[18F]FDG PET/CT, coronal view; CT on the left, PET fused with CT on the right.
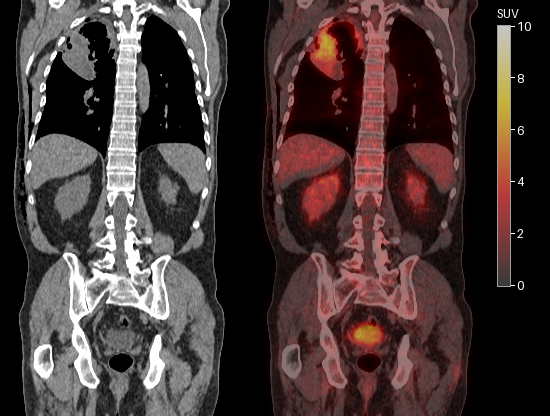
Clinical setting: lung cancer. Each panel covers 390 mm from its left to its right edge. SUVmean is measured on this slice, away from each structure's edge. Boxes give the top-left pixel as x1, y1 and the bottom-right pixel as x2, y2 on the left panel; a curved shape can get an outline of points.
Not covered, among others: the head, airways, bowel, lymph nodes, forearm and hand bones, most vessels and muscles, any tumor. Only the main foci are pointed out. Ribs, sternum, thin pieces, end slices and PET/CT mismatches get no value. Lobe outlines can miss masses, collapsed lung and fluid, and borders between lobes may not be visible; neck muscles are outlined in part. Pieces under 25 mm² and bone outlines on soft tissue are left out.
The plane lies in the back part of the trunk.
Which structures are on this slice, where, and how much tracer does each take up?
The left kidney is at x1=158 y1=176 x2=178 y2=203. Right kidney x1=55 y1=174 x2=90 y2=218: SUVmean 3.2. Liver, x1=31 y1=135 x2=96 y2=188, SUVmean 2.1. The left lower lobe is at x1=139 y1=47 x2=204 y2=151, SUVmean 0.6. Right lower lobe x1=37 y1=67 x2=114 y2=155: SUVmean 0.6. Right middle lobe at x1=46 y1=82 x2=78 y2=96. The left upper lobe is at x1=142 y1=17 x2=190 y2=65, SUVmean 0.5. Right upper lobe outline 89,24 94,24 99,28 105,43 105,53 112,60 114,66 112,70 97,78 100,69 94,65 98,61 98,58 95,57 96,49 93,48 94,45 91,44 89,36 83,31 83,28 and x1=46 y1=54 x2=82 y2=85: SUVmean 0.7. The spleen is at x1=158 y1=142 x2=204 y2=192, SUVmean 1.9. Aorta x1=136 y1=64 x2=149 y2=113: SUVmean 1.8. Left deep back muscles at x1=137 y1=0 x2=141 y2=1. The left gluteus maximus is at x1=179 y1=309 x2=211 y2=415, SUVmean 0.7. Left gluteus medius, x1=166 y1=260 x2=200 y2=331, SUVmean 0.9. The right gluteus medius is at x1=32 y1=259 x2=65 y2=342, SUVmean 0.7. The right gluteus minimus is at x1=64 y1=307 x2=66 y2=316. The left psoas is at x1=139 y1=201 x2=147 y2=220. The right psoas is at x1=93 y1=187 x2=105 y2=237, SUVmean 0.5. Left ilium x1=151 y1=255 x2=169 y2=319: SUVmean 1.7. Left hip bone x1=144 y1=335 x2=164 y2=389: SUVmean 1.3. Right ilium and ischium, outline 64,253 73,253 75,255 78,273 82,275 84,301 88,312 77,320 77,325 82,330 89,350 92,370 98,380 96,387 88,387 81,383 74,364 78,354 72,342 75,324 69,316 69,268 62,256, SUVmean 1.6. Sacrum, x1=85 y1=268 x2=155 y2=316, SUVmean 1.6. The right femur is at x1=33 y1=345 x2=52 y2=378, SUVmean 0.5. Left scapula outline 176,0 187,0 191,7 198,6 200,9 199,23 206,51 208,95 205,95 207,73 204,65 204,45 199,28 194,19 181,6 177,5: SUVmean 0.9. Right scapula x1=49 y1=0 x2=64 y2=8 and x1=26 y1=54 x2=32 y2=72: SUVmean 1.0. Vertebrae (parts of 17 levels), x1=101 y1=0 x2=108 y2=3 and x1=113 y1=0 x2=135 y2=6 and x1=130 y1=4 x2=150 y2=16 and x1=113 y1=7 x2=121 y2=16 and x1=130 y1=17 x2=137 y2=35 and x1=119 y1=22 x2=126 y2=35 and x1=119 y1=36 x2=138 y2=48 and x1=117 y1=49 x2=136 y2=63 and x1=116 y1=62 x2=135 y2=76 and x1=115 y1=75 x2=135 y2=89 and x1=114 y1=90 x2=135 y2=102 and x1=113 y1=105 x2=135 y2=117 and x1=111 y1=120 x2=135 y2=134 and x1=108 y1=135 x2=135 y2=151 and x1=106 y1=152 x2=135 y2=170 and x1=107 y1=172 x2=134 y2=190 and x1=108 y1=191 x2=116 y2=205 and x1=125 y1=193 x2=132 y2=205 and x1=125 y1=214 x2=136 y2=229 and x1=105 y1=215 x2=112 y2=228 and x1=95 y1=230 x2=114 y2=250 and x1=125 y1=230 x2=141 y2=256 and x1=144 y1=238 x2=150 y2=243 and x1=125 y1=249 x2=141 y2=267 and x1=93 y1=251 x2=113 y2=267, SUVmean 2.3. The right ribs are at x1=100 y1=7 x2=109 y2=12 and x1=70 y1=17 x2=83 y2=27 and x1=114 y1=21 x2=117 y2=25 and x1=117 y1=34 x2=118 y2=38 and x1=58 y1=37 x2=63 y2=46 and x1=50 y1=51 x2=56 y2=61 and x1=43 y1=66 x2=49 y2=76 and x1=40 y1=82 x2=45 y2=91 and x1=40 y1=97 x2=45 y2=106 and x1=35 y1=112 x2=40 y2=121 and x1=29 y1=135 x2=33 y2=147 and x1=27 y1=161 x2=31 y2=171 and x1=29 y1=195 x2=33 y2=203. The left ribs are at x1=151 y1=6 x2=161 y2=12 and x1=139 y1=17 x2=145 y2=23 and x1=179 y1=30 x2=185 y2=40 and x1=138 y1=32 x2=140 y2=38 and x1=188 y1=49 x2=192 y2=57 and x1=193 y1=64 x2=197 y2=74 and x1=195 y1=81 x2=200 y2=91 and x1=197 y1=96 x2=202 y2=106 and x1=202 y1=112 x2=206 y2=123 and x1=205 y1=131 x2=208 y2=143 and x1=205 y1=157 x2=209 y2=170 and x1=202 y1=187 x2=206 y2=198 and x1=193 y1=221 x2=198 y2=228.
On PET there is increased uptake at x1=72 y1=180 x2=75 y2=183 and x1=81 y1=176 x2=88 y2=183, in or next to the right kidney (highest among them: peak SUV 4.5 in this picture).
Increased uptake in the chest, right of the midline, next to the right upper lobe covers x1=62 y1=22 x2=88 y2=74 (peak SUV 7.2 in this picture). A focus of increased uptake lies in the chest, right of the midline, next to the right upper lobe, at x1=105 y1=28 x2=113 y2=50; peak SUV 4.0 in this picture.
There is also increased uptake at x1=104 y1=324 x2=131 y2=344 (peak SUV 6.5 in this picture).